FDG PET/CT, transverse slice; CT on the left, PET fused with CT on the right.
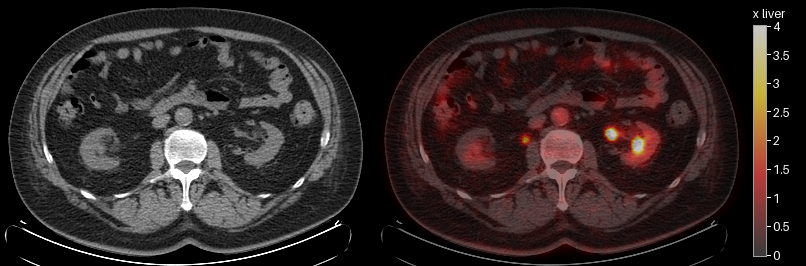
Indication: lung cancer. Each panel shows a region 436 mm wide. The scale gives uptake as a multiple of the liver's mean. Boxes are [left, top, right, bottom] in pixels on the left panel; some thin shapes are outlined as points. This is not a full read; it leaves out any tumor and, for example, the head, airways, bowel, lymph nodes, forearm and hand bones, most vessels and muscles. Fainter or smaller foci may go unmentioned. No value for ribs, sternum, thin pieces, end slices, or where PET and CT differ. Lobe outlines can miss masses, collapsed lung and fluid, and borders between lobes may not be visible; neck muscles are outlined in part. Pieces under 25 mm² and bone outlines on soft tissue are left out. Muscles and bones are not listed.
The slice passes through the abdomen.
The left kidney is at [244, 122, 284, 164], mean uptake 1.6 times the liver's. Right kidney at [80, 128, 119, 169]. Aorta [175, 108, 192, 125]: mean uptake 1.2 times the liver's. The inferior vena cava is at [153, 114, 168, 127].
On PET there is increased uptake at [255, 136, 269, 155], in or next to the left kidney (peak above 4 times the liver's mean, the top of the scale).
There is also increased uptake at [147, 137, 152, 142] (peak uptake 2.9 times the liver's mean), outside the named organs. Uptake is also increased at [229, 128, 241, 140] (peak above 4 times the liver's mean, the top of the scale).